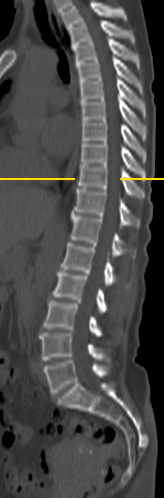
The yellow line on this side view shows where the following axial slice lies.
The line runs through the body of T10.
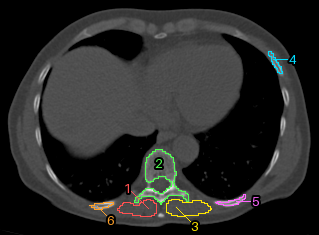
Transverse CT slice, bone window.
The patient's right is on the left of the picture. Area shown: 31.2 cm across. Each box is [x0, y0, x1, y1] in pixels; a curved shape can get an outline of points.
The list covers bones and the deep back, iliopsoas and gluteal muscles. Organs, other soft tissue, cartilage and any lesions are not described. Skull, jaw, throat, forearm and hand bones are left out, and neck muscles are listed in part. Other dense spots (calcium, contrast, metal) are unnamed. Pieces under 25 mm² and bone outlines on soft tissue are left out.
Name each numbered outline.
1: right deep back muscles
2: T10 vertebra
3: left deep back muscles
4: left 6th rib
5: left 10th rib
6: right 10th rib
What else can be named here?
Left 5th rib: [234, 31, 244, 38]
Left 7th rib: [282, 86, 288, 104]
Left 8th rib: [280, 117, 285, 135]
Left 9th rib: [266, 149, 278, 173]
Right 5th rib: [80, 29, 90, 36]
Right 6th rib: [38, 63, 50, 81]
Right 7th rib: [34, 94, 39, 112]
Right 8th rib: [35, 126, 41, 144]
Right 9th rib: [46, 163, 64, 189]